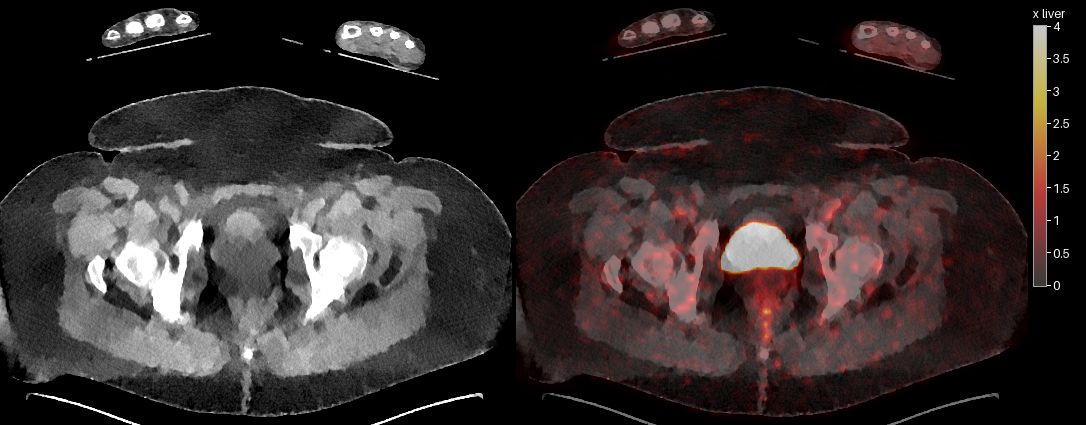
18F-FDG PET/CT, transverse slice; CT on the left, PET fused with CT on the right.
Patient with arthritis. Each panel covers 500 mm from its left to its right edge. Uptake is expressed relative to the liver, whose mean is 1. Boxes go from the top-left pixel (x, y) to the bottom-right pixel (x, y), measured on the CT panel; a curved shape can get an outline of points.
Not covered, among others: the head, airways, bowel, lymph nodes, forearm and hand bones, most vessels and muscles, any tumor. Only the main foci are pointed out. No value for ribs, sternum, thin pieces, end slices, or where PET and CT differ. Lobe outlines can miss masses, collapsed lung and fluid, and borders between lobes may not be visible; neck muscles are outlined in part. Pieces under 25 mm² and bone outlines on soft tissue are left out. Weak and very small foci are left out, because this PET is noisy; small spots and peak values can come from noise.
The slice passes through the pelvis.
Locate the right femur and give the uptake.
At (113, 241) to (169, 288) and (87, 256) to (105, 292); mean uptake 0.5 times the liver's.
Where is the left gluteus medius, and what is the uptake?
At (386, 228) to (417, 289); mean uptake 0.4 times the liver's.
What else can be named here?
Urinary bladder: (210, 209) to (278, 272); peak above 4 times the liver's mean, the top of the scale
Left femur: (321, 236) to (367, 285); mean uptake 0.4 times the liver's
Coccyx or lowest sacrum: (244, 342) to (252, 358)
Right femoral vein: (167, 207) to (180, 221)
Left gluteus maximus: (269, 276) to (425, 373); mean uptake 0.3 times the liver's
Right gluteus maximus: (64, 282) to (222, 372); mean uptake 0.2 times the liver's
Left iliopsoas: (326, 194) to (362, 232); mean uptake 0.2 times the liver's
Left external iliac or femoral vein: (303, 202) to (317, 221)
Right iliopsoas: (131, 204) to (157, 233); mean uptake 0.1 times the liver's
Right gluteus medius: (67, 230) to (91, 270); mean uptake 0.3 times the liver's
Left external iliac or femoral artery: (317, 197) to (325, 207)
Left gluteus minimus: (375, 220) to (390, 273); mean uptake 0.3 times the liver's
Right acetabulum, superior pubic ramus and ischium: outline (193, 219) (201, 221) (200, 248) (186, 256) (178, 290) (178, 317) (169, 320) (153, 309) (150, 292) (170, 273) (178, 271) (179, 259) (172, 249) (187, 223); mean uptake 0.5 times the liver's
Right femoral artery: (160, 199) to (170, 212)
Left acetabulum, superior pubic ramus and ischium: outline (295, 224) (309, 227) (321, 238) (321, 245) (312, 256) (315, 271) (343, 286) (340, 297) (306, 321) (304, 318) (312, 304) (313, 289) (304, 256) (290, 243) (290, 226); mean uptake 0.6 times the liver's
On PET there is increased uptake at (205, 222) to (284, 273), in or next to the urinary bladder (peak above 4 times the liver's mean, the top of the scale).